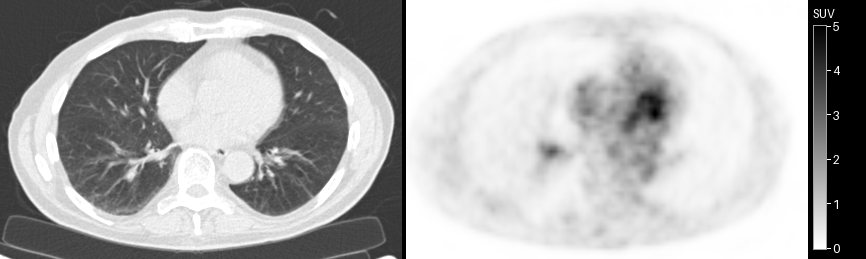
[18F]FDG PET/CT, transverse slice (lung window); CT on the left, PET in inverted gray scale on the right.
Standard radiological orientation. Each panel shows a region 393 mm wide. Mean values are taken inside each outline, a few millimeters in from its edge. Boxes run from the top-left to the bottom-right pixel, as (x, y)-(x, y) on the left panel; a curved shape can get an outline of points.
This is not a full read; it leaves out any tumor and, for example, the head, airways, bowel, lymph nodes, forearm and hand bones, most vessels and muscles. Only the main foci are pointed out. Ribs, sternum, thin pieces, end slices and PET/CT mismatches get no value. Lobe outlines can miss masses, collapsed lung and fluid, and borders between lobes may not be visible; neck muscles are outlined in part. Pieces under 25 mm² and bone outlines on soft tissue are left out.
Thoracic level.
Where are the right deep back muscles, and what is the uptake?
At (145, 210)-(192, 234); SUVmean about 0.7.
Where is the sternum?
At (188, 20)-(228, 40).
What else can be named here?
Myocardium: (230, 70)-(283, 129); SUVmean about 1.8
Left ventricle: (223, 87)-(269, 123); SUVmean about 4.1
Left lower lobe: (230, 125)-(347, 215); SUVmean about 0.3
Right lower lobe: (57, 118)-(181, 215); SUVmean about 0.5
Right atrium: (157, 70)-(193, 120); SUVmean about 1.7
Right ventricle: (196, 51)-(259, 84); SUVmean about 1.6
Left deep back muscles: (203, 210)-(249, 232); SUVmean about 0.6
Left atrium: (179, 110)-(252, 146); SUVmean about 2.1
Right scapula: (36, 155)-(50, 179)
Aorta: (223, 151)-(253, 183) and (196, 82)-(218, 109); SUVmean about 1.9
Vertebrae (parts of two levels): (157, 148)-(233, 214) and (193, 213)-(199, 234); SUVmean about 0.9
Left ribs: (300, 39)-(326, 58) and (339, 81)-(352, 104) and (348, 124)-(358, 149) and outline (340, 170) (343, 170) (343, 172) (332, 192) (313, 209) (317, 204) (319, 193)
Right ribs: (86, 41)-(118, 60) and (53, 85)-(67, 114) and (46, 135)-(58, 163) and outline (66, 188) (70, 188) (80, 198) (84, 199) (99, 218) (112, 223) (105, 223) (83, 211) (81, 207) (74, 203)
Right middle lobe: (59, 41)-(206, 137); SUVmean about 0.3
Left upper lobe: (242, 35)-(347, 138); SUVmean about 0.2